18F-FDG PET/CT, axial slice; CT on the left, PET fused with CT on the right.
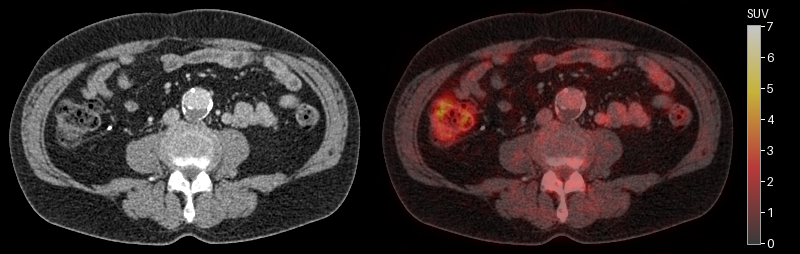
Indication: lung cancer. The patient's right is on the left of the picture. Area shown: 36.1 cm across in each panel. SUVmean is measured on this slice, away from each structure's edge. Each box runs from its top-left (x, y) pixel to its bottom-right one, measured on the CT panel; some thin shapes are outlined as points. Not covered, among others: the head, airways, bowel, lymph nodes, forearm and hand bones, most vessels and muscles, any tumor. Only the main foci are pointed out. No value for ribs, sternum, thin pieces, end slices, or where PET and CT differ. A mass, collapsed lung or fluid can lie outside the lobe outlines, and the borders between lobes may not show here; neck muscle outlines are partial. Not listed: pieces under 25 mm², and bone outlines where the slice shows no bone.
The slice passes through the abdomen.
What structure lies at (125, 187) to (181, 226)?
Right deep back muscles, SUVmean 0.8.
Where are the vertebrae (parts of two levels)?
At (174, 157) to (208, 167) and (168, 171) to (181, 190) and (197, 171) to (212, 190) and (176, 179) to (188, 193) and (191, 179) to (205, 192) and (183, 196) to (193, 219).
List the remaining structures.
Left psoas: (219, 130) to (247, 175); SUVmean 0.7
Right psoas: (128, 134) to (159, 172); SUVmean 0.8
Left deep back muscles: (197, 185) to (253, 224); SUVmean 0.8
Aorta: (182, 88) to (210, 119); SUVmean 1.3
Inferior vena cava: (162, 108) to (179, 124)